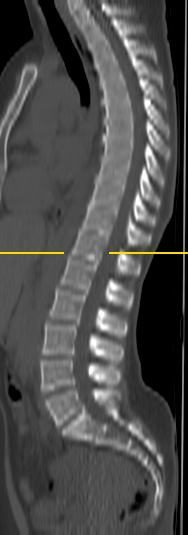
The yellow line on this side view shows where the following axial slice lies.
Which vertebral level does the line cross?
The line crosses the T12 vertebral body.
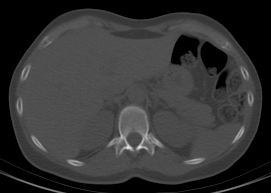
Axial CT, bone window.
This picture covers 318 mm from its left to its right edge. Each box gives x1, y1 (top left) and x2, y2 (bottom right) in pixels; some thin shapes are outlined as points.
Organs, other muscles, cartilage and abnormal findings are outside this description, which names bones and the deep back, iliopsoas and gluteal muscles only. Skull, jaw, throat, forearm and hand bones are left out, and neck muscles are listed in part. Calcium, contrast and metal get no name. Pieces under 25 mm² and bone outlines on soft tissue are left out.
[{"structure": "T12", "location": "x1=115 y1=106 x2=153 y2=155"}, {"structure": "left rib 8", "location": "x1=240 y1=67 x2=248 y2=79"}, {"structure": "left rib 9", "location": "x1=248 y1=91 x2=253 y2=105"}, {"structure": "left rib 10", "location": "x1=233 y1=126 x2=244 y2=142"}, {"structure": "left rib 11", "location": "x1=184 y1=158 x2=204 y2=164"}, {"structure": "left rib 12", "location": "x1=149 y1=134 x2=164 y2=147"}, {"structure": "right rib 8", "location": "x1=21 y1=65 x2=29 y2=80"}, {"structure": "right rib 9", "location": "x1=16 y1=98 x2=21 y2=115"}, {"structure": "right rib 10", "location": "x1=31 y1=135 x2=44 y2=150"}, {"structure": "right rib 11", "location": "x1=66 y1=160 x2=83 y2=165"}, {"structure": "right rib 12", "location": "x1=106 y1=137 x2=118 y2=146"}, {"structure": "left paraspinal muscles", "location": "x1=139 y1=152 x2=182 y2=173"}, {"structure": "right paraspinal muscles", "location": "x1=88 y1=152 x2=130 y2=173"}]